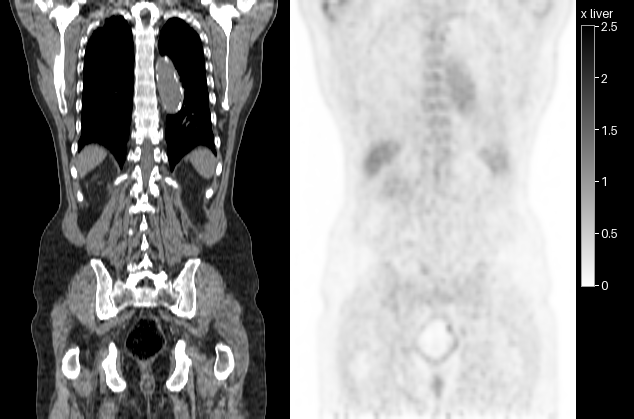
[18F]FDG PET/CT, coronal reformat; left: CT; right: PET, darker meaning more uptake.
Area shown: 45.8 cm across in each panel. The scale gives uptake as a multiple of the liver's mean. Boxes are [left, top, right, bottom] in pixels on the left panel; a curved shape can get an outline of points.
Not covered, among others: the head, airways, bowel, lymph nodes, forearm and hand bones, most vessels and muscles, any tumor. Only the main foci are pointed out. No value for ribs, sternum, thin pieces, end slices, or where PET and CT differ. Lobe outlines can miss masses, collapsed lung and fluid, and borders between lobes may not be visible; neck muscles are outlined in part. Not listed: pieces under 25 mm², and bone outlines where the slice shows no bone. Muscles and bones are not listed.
The plane lies in the back part of the trunk.
| Structure | Location | Uptake |
|---|---|---|
| liver | [77, 144, 106, 177] | here 0.9 times the whole liver's mean |
| left lower lobe | [166, 69, 215, 168] | mean uptake 0.3 times the liver's |
| right lower lobe | [78, 66, 133, 165] | mean uptake 0.4 times the liver's |
| left upper lobe | [158, 16, 204, 71] | mean uptake 0.2 times the liver's |
| right upper lobe | [84, 16, 133, 87] | mean uptake 0.3 times the liver's |
| spleen | [188, 147, 215, 177] | mean uptake 0.7 times the liver's |
| aorta | [155, 56, 183, 115] | mean uptake 0.8 times the liver's |